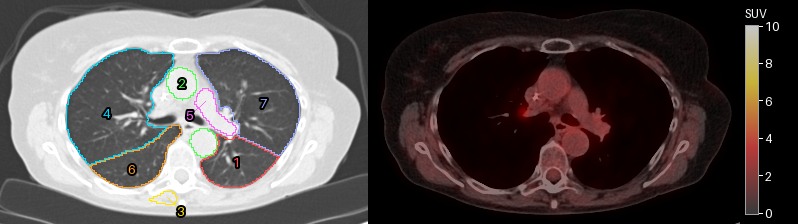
FDG PET/CT, axial slice (lung window); CT on the left, PET fused with CT on the right.
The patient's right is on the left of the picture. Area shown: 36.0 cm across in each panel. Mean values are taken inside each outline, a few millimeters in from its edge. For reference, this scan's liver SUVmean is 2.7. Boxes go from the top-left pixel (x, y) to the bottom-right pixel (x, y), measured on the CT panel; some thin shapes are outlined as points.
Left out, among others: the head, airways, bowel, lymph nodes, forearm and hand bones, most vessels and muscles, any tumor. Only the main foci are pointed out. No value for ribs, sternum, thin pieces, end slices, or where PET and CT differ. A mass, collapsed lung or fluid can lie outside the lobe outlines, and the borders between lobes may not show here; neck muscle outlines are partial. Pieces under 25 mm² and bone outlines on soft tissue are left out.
The slice passes through the chest.
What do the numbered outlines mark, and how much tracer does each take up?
1: left lower lobe, SUVmean 0.5, well below the liver
2: aorta, SUVmean 1.9, below the liver
3: right deep back muscles, SUVmean 0.8
4: right upper lobe, SUVmean 0.4, well below the liver
5: pulmonary artery, SUVmean 1.9, below the liver
6: right lower lobe, SUVmean 0.5, well below the liver
7: left upper lobe, SUVmean 0.4, well below the liver
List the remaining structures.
Left deep back muscles: (186, 191) to (215, 204); SUVmean 1.0
Left scapula: (272, 141) to (316, 186)
Right scapula: (43, 142) to (91, 185)
Sternum: (167, 39) to (203, 53)
Vertebrae (parts of two levels): (149, 143) to (210, 194) and (179, 199) to (184, 206); SUVmean 1.4
Right ribs: (101, 45) to (122, 58) and (62, 90) to (70, 104) and (59, 114) to (64, 130) and (68, 144) to (79, 164) and outline (164, 168) (166, 178) (139, 194) (108, 192) (94, 180) (101, 179) (123, 190) (141, 191) (146, 185) (155, 183)
Left ribs: (237, 42) to (259, 55) and (290, 78) to (301, 90) and (300, 96) to (305, 107) and (297, 119) to (304, 132) and (277, 145) to (292, 169)